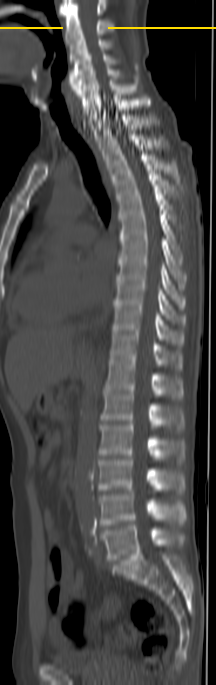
Sagittal CT along the spine; the yellow line, broken over the vertebra, marks the level of the next picture.
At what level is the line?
The line crosses the C2 vertebral body.
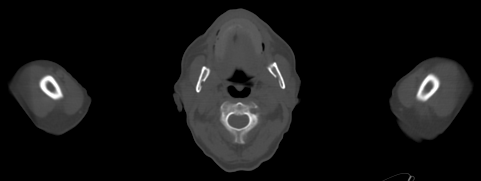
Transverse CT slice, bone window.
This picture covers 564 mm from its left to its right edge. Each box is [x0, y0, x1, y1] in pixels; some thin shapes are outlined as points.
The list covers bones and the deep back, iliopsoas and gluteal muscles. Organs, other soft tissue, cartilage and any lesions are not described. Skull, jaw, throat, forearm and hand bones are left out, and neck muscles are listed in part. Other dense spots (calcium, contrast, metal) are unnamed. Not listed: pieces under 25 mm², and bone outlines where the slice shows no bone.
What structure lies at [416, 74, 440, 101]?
Left humerus.
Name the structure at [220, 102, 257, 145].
C2 vertebra.
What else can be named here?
Right humerus: [39, 75, 62, 100]